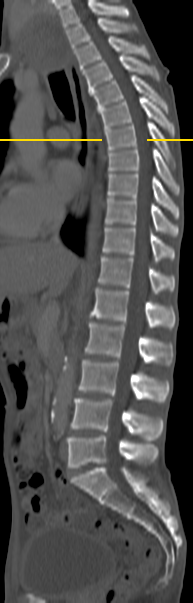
The yellow line on this side view shows where the following axial slice lies.
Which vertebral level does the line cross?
Level: T7.
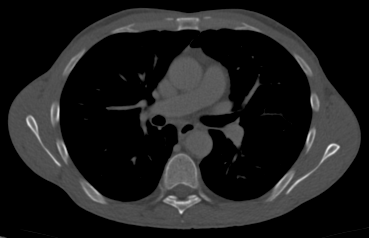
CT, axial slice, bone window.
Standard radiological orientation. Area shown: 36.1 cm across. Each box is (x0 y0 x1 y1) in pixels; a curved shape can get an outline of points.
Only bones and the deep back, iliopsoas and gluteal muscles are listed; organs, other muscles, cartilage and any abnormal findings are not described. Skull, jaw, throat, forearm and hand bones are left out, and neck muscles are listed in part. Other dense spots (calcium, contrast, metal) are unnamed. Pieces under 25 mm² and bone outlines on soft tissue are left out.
Labeled structures:
T7 vertebra: (164 153 197 188) and (163 196 200 212)
Left 3rd rib: (236 23 260 31)
Left 4th rib: (295 55 311 75)
Left 5th rib: (310 95 319 111)
Left 6th rib: (306 129 314 152)
Left 7th rib: (266 172 292 202)
Right 3rd rib: (112 24 135 32)
Right 4th rib: (62 50 83 75)
Right 5th rib: (50 104 58 126)
Right 6th rib: (56 141 68 163)
Right 7th rib: (81 181 106 203)
Sternum: (174 18 200 29)
Left scapula: outline 331,143 337,144 338,149 286,193 292,183 318,164 326,147
Right scapula: (26 115 60 166)
Left deep back muscles: (187 206 220 222)
Right deep back muscles: (149 206 177 222)